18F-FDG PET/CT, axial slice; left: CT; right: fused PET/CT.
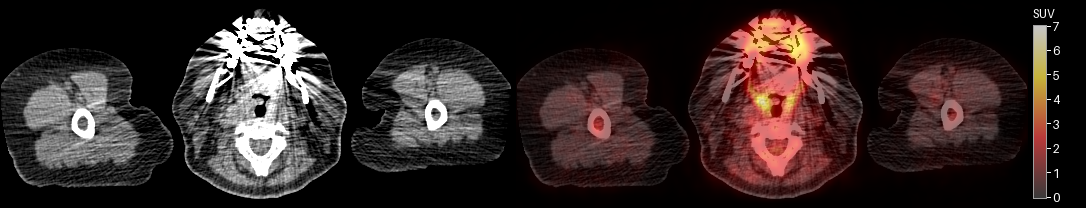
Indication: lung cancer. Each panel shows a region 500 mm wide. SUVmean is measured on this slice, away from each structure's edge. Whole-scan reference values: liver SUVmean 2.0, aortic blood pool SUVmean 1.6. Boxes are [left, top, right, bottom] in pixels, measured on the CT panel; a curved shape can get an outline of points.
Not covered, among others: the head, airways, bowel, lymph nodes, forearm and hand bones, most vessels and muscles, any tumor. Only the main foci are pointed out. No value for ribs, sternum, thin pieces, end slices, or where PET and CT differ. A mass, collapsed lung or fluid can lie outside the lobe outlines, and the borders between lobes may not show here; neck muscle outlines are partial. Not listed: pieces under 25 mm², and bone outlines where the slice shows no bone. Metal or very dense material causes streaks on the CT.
Level of the upper cervical spine.
Left humerus [425, 100, 446, 130]: SUVmean 1.2. Right humerus, [72, 108, 94, 138], SUVmean 1.8. The cervical vertebra is at [235, 123, 287, 176], SUVmean 2.5.
Focal uptake at the level of the upper neck, right of the midline, in front of the spine, at [231, 82, 259, 118]: peak SUV 6.2 in this picture. An area of increased uptake lies at the level of the upper neck, over 4 cm in front of the spine, near the midline, covering [228, 18, 294, 67]; peak SUV 5.3 in this picture. There is a focus of increased uptake at the level of the upper neck, left of the midline, in front of the spine (peak SUV 4.7 in this picture), at [266, 81, 289, 115].